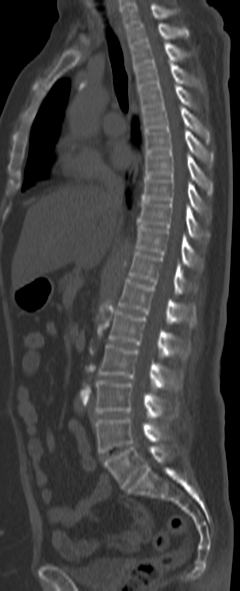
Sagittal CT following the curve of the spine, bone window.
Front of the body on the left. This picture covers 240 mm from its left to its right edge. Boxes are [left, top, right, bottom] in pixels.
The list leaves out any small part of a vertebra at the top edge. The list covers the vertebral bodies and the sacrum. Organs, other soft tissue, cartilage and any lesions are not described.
[{"structure": "T1", "location": "[123, 9, 139, 25]"}, {"structure": "T2", "location": "[127, 27, 145, 44]"}, {"structure": "T3", "location": "[132, 47, 151, 65]"}, {"structure": "T4", "location": "[137, 66, 158, 86]"}, {"structure": "T5", "location": "[140, 87, 162, 107]"}, {"structure": "T6", "location": "[143, 109, 167, 128]"}, {"structure": "T7", "location": "[145, 132, 170, 152]"}, {"structure": "T8", "location": "[145, 156, 173, 175]"}, {"structure": "T9", "location": "[143, 180, 173, 200]"}, {"structure": "T10", "location": "[140, 204, 172, 224]"}, {"structure": "T11", "location": "[137, 228, 167, 251]"}, {"structure": "T12", "location": "[130, 254, 161, 279]"}, {"structure": "L1", "location": "[120, 282, 151, 309]"}, {"structure": "L2", "location": "[110, 312, 144, 341]"}, {"structure": "L3", "location": "[100, 345, 137, 374]"}, {"structure": "L4", "location": "[96, 381, 131, 410]"}, {"structure": "L5", "location": "[97, 420, 131, 450]"}, {"structure": "sacrum and coccyx", "location": "[103, 444, 211, 581]"}]